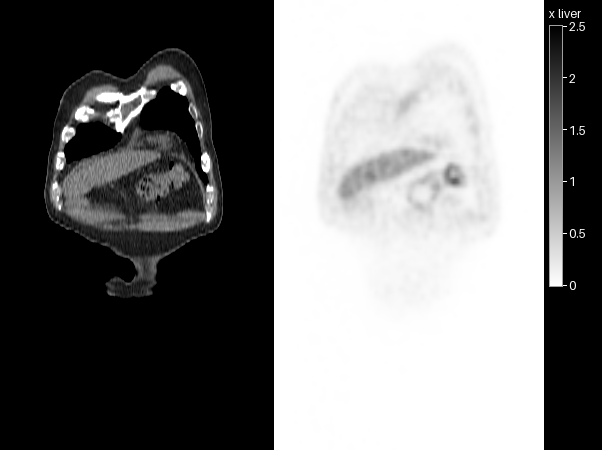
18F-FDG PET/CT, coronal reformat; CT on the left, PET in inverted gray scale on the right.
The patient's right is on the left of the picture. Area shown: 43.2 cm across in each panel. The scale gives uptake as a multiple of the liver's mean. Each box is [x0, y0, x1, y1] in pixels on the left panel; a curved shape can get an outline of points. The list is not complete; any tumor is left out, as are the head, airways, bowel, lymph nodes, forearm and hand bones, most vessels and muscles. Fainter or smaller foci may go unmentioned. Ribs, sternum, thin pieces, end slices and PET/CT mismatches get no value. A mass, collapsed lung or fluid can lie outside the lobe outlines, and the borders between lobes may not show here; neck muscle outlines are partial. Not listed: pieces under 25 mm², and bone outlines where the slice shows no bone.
The plane lies in the front part of the trunk.
The liver is at [65, 153, 159, 202], here 0.9 times the whole liver's mean. The right middle lobe is at [65, 125, 119, 158], mean uptake 0.1 times the liver's. The left upper lobe is at outline 160,91 172,91 173,94 178,94 179,97 185,97 186,108 198,137 199,168 201,172 205,172 206,180 200,177 196,168 195,156 190,152 189,144 180,133 177,133 172,127 144,127 142,124 144,109 148,103 152,103 153,100 157,99 157,94, mean uptake 0.1 times the liver's. Right ventricle: [157, 137, 166, 143]. The sternum is at [117, 87, 144, 130]. Left ribs: [179, 84, 186, 90] and [189, 106, 196, 115] and [196, 125, 202, 136] and [203, 153, 208, 165].